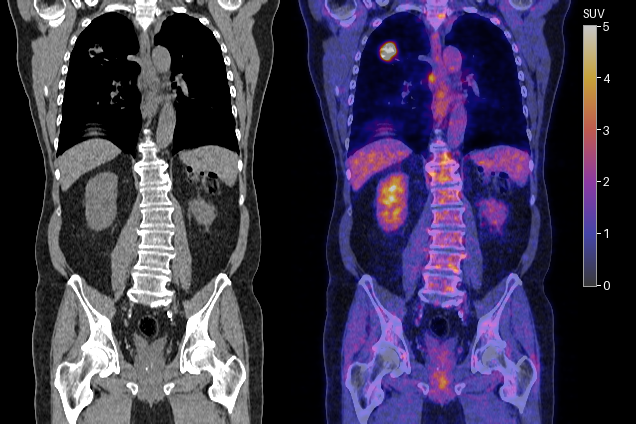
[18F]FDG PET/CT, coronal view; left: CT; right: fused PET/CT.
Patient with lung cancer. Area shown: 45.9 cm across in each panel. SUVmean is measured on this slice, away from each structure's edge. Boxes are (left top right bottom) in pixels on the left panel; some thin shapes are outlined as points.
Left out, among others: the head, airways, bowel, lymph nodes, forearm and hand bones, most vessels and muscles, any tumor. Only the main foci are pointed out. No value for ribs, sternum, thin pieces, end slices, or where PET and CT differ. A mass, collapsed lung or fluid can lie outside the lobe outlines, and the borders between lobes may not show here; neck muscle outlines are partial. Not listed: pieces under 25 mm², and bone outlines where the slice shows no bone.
The plane lies in the back part of the trunk.
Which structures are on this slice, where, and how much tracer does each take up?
Structures:
Left kidney: (190 199 213 224); SUVmean about 2.0, similar to the liver
Right kidney: (85 171 116 230); SUVmean about 3.0, above the liver
Liver: (58 139 120 190); SUVmean about 2.3
Left lower lobe: (171 69 238 153); SUVmean about 0.4, well below the liver
Right lower lobe: (57 64 140 155) and (132 79 134 83); SUVmean about 0.6, well below the liver
Left upper lobe: (154 13 226 78); SUVmean about 0.4, well below the liver
Right upper lobe: (65 13 137 87); SUVmean about 0.4, well below the liver
Spleen: (179 144 237 185); SUVmean about 2.0, similar to the liver
Aorta: (155 99 175 147) and (152 47 170 72); SUVmean about 1.7, below the liver
Left iliac vein: (173 304 175 312)
Pulmonary artery: (179 77 185 89)
Left gluteus medius: (220 285 242 352); SUVmean about 1.1
Right gluteus medius: (51 287 75 365); SUVmean about 1.3
Left gluteus minimus: (207 306 226 354); SUVmean about 1.1
Right gluteus minimus: outline 77,302 81,304 89,319 90,329 78,352 65,361 65,356 71,350 79,331; SUVmean about 1.3
Left psoas: (173 204 189 286); SUVmean about 1.0
Left iliopsoas: (185 281 212 314); SUVmean about 0.8
Right psoas: (112 201 137 292); SUVmean about 1.2
Right iliopsoas: (84 283 113 314); SUVmean about 0.9
Left ilium and acetabulum: outline 221,272 228,278 229,284 225,284 215,298 207,317 206,333 214,343 212,350 199,350 192,356 191,359 198,368 198,372 189,372 188,370 180,372 180,351 185,340 186,323 189,317 196,313 213,294 215,280; SUVmean about 1.3
Left inferior pubic (ischiopubic) ramus: (163 383 173 395)
Right ilium and acetabulum: outline 73,274 78,276 82,290 93,307 100,311 109,321 111,339 117,353 118,372 105,374 104,371 107,369 110,360 101,352 84,350 82,346 91,335 91,323 79,296 67,282; SUVmean about 1.3
Right inferior pubic (ischiopubic) ramus: (126 383 137 393)
Sacrum: (151 300 167 307)
Right clavicle: (85 0 96 5)
Left femur: (191 347 245 412); SUVmean about 0.9
Right femur: (54 347 107 423); SUVmean about 0.8
Left humerus: (218 0 240 10); SUVmean about 0.6
Right humerus: (34 0 64 20); SUVmean about 0.6
Right scapula: (48 15 64 27) and (73 0 79 7) and (44 86 46 93)
Vertebrae (parts of 11 levels): (136 0 156 5) and (135 6 154 20) and (138 21 150 29) and (144 129 147 132) and (140 137 153 145) and (135 148 164 168) and (135 165 170 185) and (140 184 170 205) and (140 208 173 226) and (138 231 172 249) and (134 250 172 273) and (129 272 172 295); SUVmean about 2.2
Right ribs: (105 4 125 10) and (128 8 132 10) and (82 19 90 25) and (71 36 76 44) and (65 53 69 61) and (62 66 66 72) and (58 81 64 89) and (58 96 62 104) and (57 114 61 125) and (54 139 57 149) and (55 169 59 179) and (57 206 59 215)
Left ribs: (173 8 184 12) and (157 9 159 14) and (199 19 208 23) and (213 30 218 37) and (221 45 224 52) and (224 56 229 65) and (227 71 231 80) and (230 86 234 97) and (232 105 236 117) and (235 129 238 140) and (238 159 241 170) and (239 195 243 203)
Increased uptake in or close to the right kidney lies at (93 195 104 203), (96 184 104 192) and (103 210 106 213); brightest of these: peak over SUV 5, where the scale ends.
Focal uptake in the right lung field, in or next to the right upper lobe, at (89 41 104 59): peak over SUV 5, where the scale ends. There is a focus of increased uptake in the chest, near the midline, next to the right lower lobe (peak SUV 4.2 in this picture), at (138 75 142 82).